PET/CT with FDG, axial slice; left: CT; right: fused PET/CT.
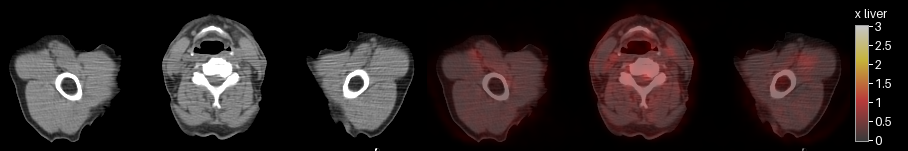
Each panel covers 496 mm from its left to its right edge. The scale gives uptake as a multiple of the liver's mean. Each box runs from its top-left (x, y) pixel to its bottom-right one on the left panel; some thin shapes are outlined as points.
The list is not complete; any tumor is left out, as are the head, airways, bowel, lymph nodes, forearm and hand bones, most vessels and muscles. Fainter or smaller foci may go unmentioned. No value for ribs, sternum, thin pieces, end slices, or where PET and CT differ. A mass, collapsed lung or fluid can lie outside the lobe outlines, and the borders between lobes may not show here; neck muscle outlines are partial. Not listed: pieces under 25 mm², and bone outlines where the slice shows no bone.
Middle of the neck.
[{"structure": "left paraspinal muscles (part)", "location": "(223, 97) to (231, 107)"}, {"structure": "left humerus", "location": "(343, 70) to (368, 97)", "uptake": "about 0.4 x liver"}, {"structure": "right humerus", "location": "(55, 72) to (81, 100)", "uptake": "about 0.2 x liver"}, {"structure": "cervical vertebrae (parts of two levels)", "location": "(203, 58) to (230, 73) and (204, 68) to (210, 74) and (221, 68) to (230, 76) and outline (195, 72) (201, 74) (214, 88) (219, 87) (233, 74) (237, 74) (238, 78) (234, 84) (225, 87) (218, 95) (218, 107) (214, 105) (215, 97) (211, 91) (205, 85) (193, 81)"}]